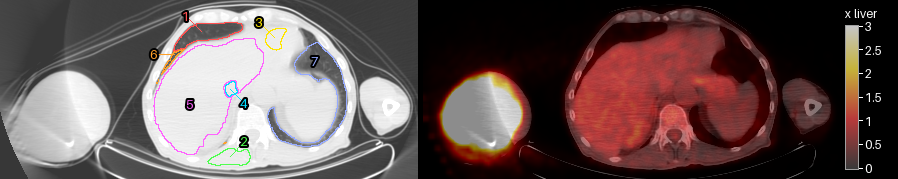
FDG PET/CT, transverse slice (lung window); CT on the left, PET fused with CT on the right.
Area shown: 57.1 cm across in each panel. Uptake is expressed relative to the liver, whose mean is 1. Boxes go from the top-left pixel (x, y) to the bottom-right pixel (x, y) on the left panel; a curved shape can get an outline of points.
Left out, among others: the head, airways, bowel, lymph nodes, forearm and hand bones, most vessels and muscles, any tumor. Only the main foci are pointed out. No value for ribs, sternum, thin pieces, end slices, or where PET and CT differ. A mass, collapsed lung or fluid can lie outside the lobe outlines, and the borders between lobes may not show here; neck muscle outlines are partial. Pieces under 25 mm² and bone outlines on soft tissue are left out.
Level of the lung bases and upper abdomen.
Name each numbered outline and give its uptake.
1: right middle lobe, mean uptake 0.2 times the liver's
2: right deep back muscles, mean uptake 0.5 times the liver's
3: right ventricle
4: inferior vena cava
5: liver, mean uptake on this slice 1.0 times the whole liver's mean
6: right lower lobe
7: left lower lobe, mean uptake 0.2 times the liver's
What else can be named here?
Right kidney: (204, 135) to (215, 146)
Left upper lobe: (300, 28) to (318, 47)
Spleen: (289, 107) to (320, 136); mean uptake 0.6 times the liver's
Stomach: (290, 82) to (307, 108)
Myocardium: (281, 30) to (300, 50)
Left ventricle: (287, 36) to (293, 43)
Aorta: (253, 84) to (275, 104); mean uptake 0.7 times the liver's
Left deep back muscles: (259, 145) to (302, 162); mean uptake 0.3 times the liver's
Left humerus: (383, 99) to (398, 115); mean uptake 0.2 times the liver's
Vertebra: (237, 104) to (267, 149); mean uptake 1.1 times the liver's
Right ribs: (165, 49) to (170, 60) and (153, 71) to (158, 80) and (147, 89) to (151, 98) and (148, 110) to (152, 120) and (228, 133) to (236, 144) and (159, 137) to (167, 146) and (187, 157) to (198, 161)
Left ribs: (319, 38) to (328, 48) and (337, 59) to (344, 69) and (345, 80) to (349, 91) and (348, 102) to (351, 111) and (335, 126) to (343, 135) and (267, 127) to (274, 139) and (309, 147) to (318, 151)
Increased uptake at the level of the lower chest or upper abdomen, 26 cm right of the midline covers (19, 75) to (99, 151) (peak above 3 times the liver's mean, the top of the scale).